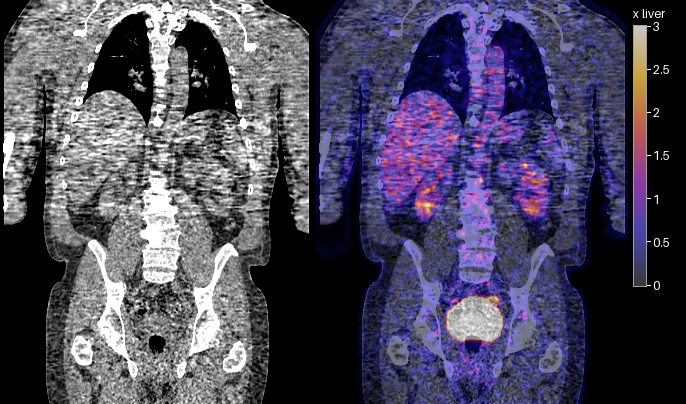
PET/CT with FDG, coronal reformat; CT on the left, PET fused with CT on the right.
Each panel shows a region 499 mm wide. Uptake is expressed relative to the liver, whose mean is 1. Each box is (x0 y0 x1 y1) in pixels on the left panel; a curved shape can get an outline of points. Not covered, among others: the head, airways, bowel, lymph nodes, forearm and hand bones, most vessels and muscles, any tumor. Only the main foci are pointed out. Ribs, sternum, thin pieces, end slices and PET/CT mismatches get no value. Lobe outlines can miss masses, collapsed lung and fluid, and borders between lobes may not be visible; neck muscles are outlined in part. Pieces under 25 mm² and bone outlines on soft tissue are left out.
The plane lies in the middle of the trunk.
Left adrenal gland at (179 149 181 156). The right adrenal gland is at (135 141 142 153). Urinary bladder: (165 321 172 325). The left kidney is at (182 160 234 217), mean uptake 1.2 times the liver's. Right kidney (98 164 135 221): mean uptake 1.5 times the liver's. Liver (65 92 144 204): mean uptake on this slice 1.1 times the whole liver's mean. The left lower lobe is at (183 51 237 119) and (175 42 181 46), mean uptake 0.3 times the liver's. Right lower lobe, (83 53 151 125), mean uptake 0.3 times the liver's. Right middle lobe: (93 70 109 75). Left upper lobe (177 23 230 88): mean uptake 0.3 times the liver's. Right upper lobe (94 16 148 69): mean uptake 0.3 times the liver's. The spleen is at (222 120 247 169) and (192 114 207 120), mean uptake 0.7 times the liver's. The stomach is at (180 126 207 145), mean uptake 0.9 times the liver's. Aorta, (161 48 188 141), mean uptake 0.9 times the liver's. The left deep back muscles are at (171 0 187 11), mean uptake 0.4 times the liver's. Right deep back muscles at (145 0 162 6). Left gluteus maximus, (221 381 242 403), mean uptake 0.1 times the liver's. Right gluteus maximus, (68 367 90 403), mean uptake 0.1 times the liver's. The left gluteus medius is at (219 256 246 337), mean uptake 0.3 times the liver's. Right gluteus medius, (69 249 97 337), mean uptake 0.2 times the liver's. The left gluteus minimus is at (216 299 229 336), mean uptake 0.5 times the liver's. Right gluteus minimus outline 101,287 106,297 105,305 95,328 90,333 89,329: mean uptake 0.3 times the liver's. The left iliopsoas is at (174 189 212 283), mean uptake 0.2 times the liver's. The right iliopsoas is at (106 196 142 279), mean uptake 0.2 times the liver's. Left ilium and acetabulum, outline 226,243 231,244 237,254 229,256 213,285 211,306 218,321 218,328 207,334 208,346 190,356 193,326 197,315 194,288 203,287 209,282 214,270 214,256, mean uptake 0.4 times the liver's. The left inferior pubic (ischiopubic) ramus and ischium are at (176 362 185 378), mean uptake 0.4 times the liver's. Right ilium, acetabulum and ischium outline 89,240 96,240 105,253 107,273 111,279 116,283 121,281 123,295 119,304 119,314 123,323 123,343 125,344 126,356 135,364 134,377 129,374 127,360 112,349 98,325 98,321 106,308 108,294 96,256 89,248: mean uptake 0.5 times the liver's. Sacrum (143 271 174 283): mean uptake 0.5 times the liver's. Left femur, (222 341 245 372) and (204 326 221 346), mean uptake 0.1 times the liver's. Right femur, (71 335 91 365) and (99 328 108 339), mean uptake 0.1 times the liver's. Right humerus, (3 132 14 166), mean uptake 0.3 times the liver's. The left scapula is at outline 243,4 249,4 252,7 251,11 245,12 240,16 240,21 245,29 246,40 253,42 255,45 253,50 244,49 243,29 231,15 221,9 240,12 and (213 4 217 8), mean uptake 0.3 times the liver's. Right scapula, outline 90,0 104,0 87,19 84,36 75,36 75,29 81,29 84,27 85,20 95,6 94,1, mean uptake 0.3 times the liver's. Vertebrae (parts of 15 levels), (161 1 170 11) and (145 4 163 19) and outline 183,9 187,11 184,13 182,17 178,17 174,20 175,24 174,22 169,21 167,15 174,16 179,10 and (151 19 160 36) and (162 22 174 37) and (151 38 168 52) and (152 53 167 66) and (154 67 167 80) and (155 82 163 84) and (157 89 161 91) and (157 104 164 106) and (155 108 159 112) and (153 116 161 123) and (150 171 159 173) and (144 179 168 194) and (141 196 176 214) and (143 211 177 232) and (141 231 180 248) and (143 249 178 268), mean uptake 0.7 times the liver's. Right ribs at outline 137,4 143,4 144,8 141,11 130,12 129,14 124,15 114,24 112,24 111,27 108,27 112,19 118,18 119,16 128,12 and (146 19 151 27) and (147 34 150 39) and (96 44 100 52) and (88 63 93 71) and (82 82 87 88) and (76 97 81 104) and (71 113 76 120) and (63 135 68 144) and (60 157 64 164) and (62 182 65 188). Left ribs: outline 191,10 195,10 211,20 217,28 217,33 206,22 192,17 190,15 and (175 23 183 30) and (169 37 174 43) and (223 47 228 55) and (229 66 234 74) and (232 83 237 91) and (235 100 240 107) and (240 119 245 128) and (246 139 250 148) and (250 160 254 167) and (249 184 251 194).
Increased uptake in or close to the urinary bladder lies at (130 296 185 342); peak above 3 times the liver's mean, the top of the scale. On PET there is increased uptake at (206 162 210 166), (213 208 219 213) and (215 180 222 182), in or next to the left kidney (highest among them: peak above 3 times the liver's mean, the top of the scale). On PET there is increased uptake at (108 202 117 213) and (109 189 112 191), in or next to the right kidney (brightest of these: peak uptake 2.7 times the liver's mean). The bladder's uptake reaches beyond its CT outline.